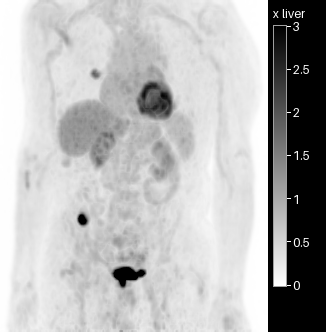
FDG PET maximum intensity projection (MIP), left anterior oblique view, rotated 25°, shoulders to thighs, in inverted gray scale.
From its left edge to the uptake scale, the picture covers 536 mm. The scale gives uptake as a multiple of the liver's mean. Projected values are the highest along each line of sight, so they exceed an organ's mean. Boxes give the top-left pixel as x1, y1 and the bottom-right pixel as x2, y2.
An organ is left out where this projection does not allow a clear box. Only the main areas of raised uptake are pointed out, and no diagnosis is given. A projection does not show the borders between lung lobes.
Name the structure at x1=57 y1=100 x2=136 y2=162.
Liver, projected value about 1.1 x the liver's mean.
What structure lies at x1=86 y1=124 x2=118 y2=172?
Right kidney, peak uptake 1.8 times the liver's mean.
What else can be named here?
Heart: x1=97 y1=69 x2=174 y2=122; peak over 3 x liver, where the scale ends
Spleen: x1=156 y1=107 x2=194 y2=165; projected value about 0.7 x the liver's mean
Left kidney: x1=146 y1=139 x2=177 y2=182; peak uptake 1.4 times the liver's mean
Urinary bladder: x1=108 y1=266 x2=146 y2=287; peak over 3 x liver, where the scale ends
Focal uptake in the right lung field, in or next to the right middle lobe, at x1=90 y1=69 x2=98 y2=77: peak uptake 1.9 times the liver's mean.
Further increased uptake at x1=77 y1=214 x2=88 y2=225 (peak over 3 x liver, where the scale ends) lies outside the named organs, though on this projection it may overlap them.